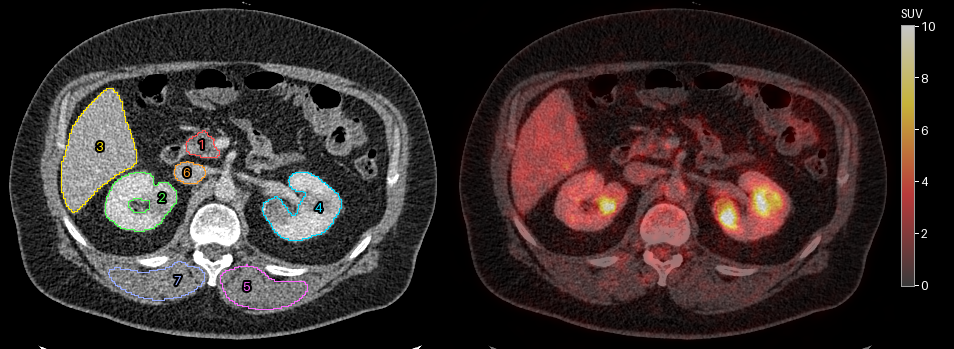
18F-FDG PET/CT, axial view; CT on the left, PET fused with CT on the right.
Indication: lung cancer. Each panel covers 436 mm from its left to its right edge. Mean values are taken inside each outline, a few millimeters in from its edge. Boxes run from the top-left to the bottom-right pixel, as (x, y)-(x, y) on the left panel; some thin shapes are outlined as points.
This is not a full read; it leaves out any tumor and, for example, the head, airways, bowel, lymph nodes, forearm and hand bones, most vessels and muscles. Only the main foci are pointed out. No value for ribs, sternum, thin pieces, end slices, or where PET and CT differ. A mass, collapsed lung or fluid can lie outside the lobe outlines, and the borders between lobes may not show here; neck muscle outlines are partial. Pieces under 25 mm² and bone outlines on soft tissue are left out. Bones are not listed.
Abdominal level.
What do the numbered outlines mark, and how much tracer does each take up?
1: pancreas, mean SUV 1.6
2: right kidney, mean SUV 3.6
3: liver, mean SUV 2.6
4: left kidney, mean SUV 4.9
5: left paraspinal muscles, mean SUV 0.8
6: IVC, mean SUV 2.0
7: right paraspinal muscles, mean SUV 0.9
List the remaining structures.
Aorta: (214, 178)-(236, 200); mean SUV 1.9
On PET there is increased uptake at (266, 199)-(288, 230) and (301, 184)-(332, 218), in or next to the left kidney (brightest of these: peak above the display maximum of SUV 10). Increased uptake in or close to the right kidney lies at (145, 194)-(168, 215); SUV up to 9.7 here.